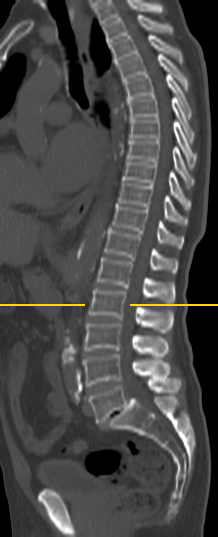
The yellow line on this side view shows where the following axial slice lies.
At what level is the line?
The line crosses the L2 vertebral body.
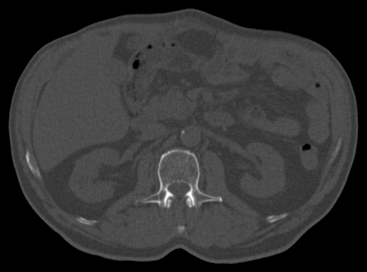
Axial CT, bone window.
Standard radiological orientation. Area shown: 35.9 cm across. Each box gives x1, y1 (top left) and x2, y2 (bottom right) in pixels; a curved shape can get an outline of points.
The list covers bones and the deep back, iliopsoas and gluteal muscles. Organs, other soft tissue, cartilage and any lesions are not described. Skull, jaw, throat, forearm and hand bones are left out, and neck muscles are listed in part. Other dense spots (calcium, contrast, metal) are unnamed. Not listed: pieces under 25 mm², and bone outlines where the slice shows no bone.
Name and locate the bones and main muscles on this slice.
The part of L1 is at x1=186 y1=199 x2=191 y2=207. L2 vertebra at x1=143 y1=149 x2=221 y2=207. Left 12th rib: x1=268 y1=212 x2=287 y2=221. Right 11th rib: x1=26 y1=149 x2=39 y2=176. Right 12th rib: x1=77 y1=217 x2=94 y2=224. Left deep back muscles at x1=186 y1=203 x2=251 y2=244. The right deep back muscles are at x1=105 y1=206 x2=174 y2=244. Left psoas: x1=203 y1=152 x2=225 y2=191. Right psoas at x1=137 y1=156 x2=151 y2=191.